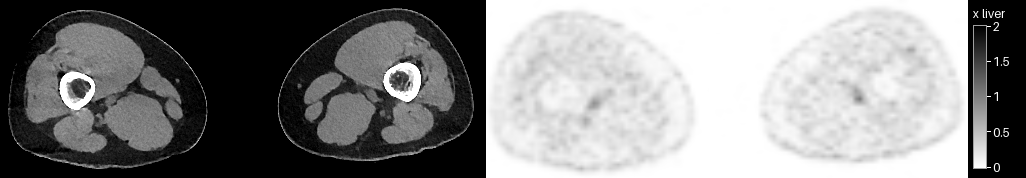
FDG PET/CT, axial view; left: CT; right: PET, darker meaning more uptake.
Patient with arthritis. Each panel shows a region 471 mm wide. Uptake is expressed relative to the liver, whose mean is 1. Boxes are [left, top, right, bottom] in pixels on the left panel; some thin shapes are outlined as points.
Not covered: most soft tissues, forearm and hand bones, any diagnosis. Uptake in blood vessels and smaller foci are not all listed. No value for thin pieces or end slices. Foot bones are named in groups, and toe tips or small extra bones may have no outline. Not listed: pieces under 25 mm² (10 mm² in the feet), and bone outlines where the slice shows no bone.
Thigh level.
Structures:
- Left femur: [383, 61, 421, 100]; mean uptake 0.1 times the liver's
- Right femur: [59, 71, 95, 110]; mean uptake 0.1 times the liver's